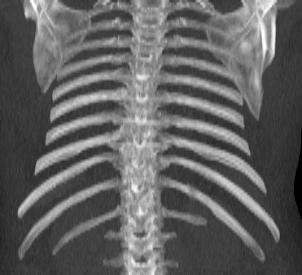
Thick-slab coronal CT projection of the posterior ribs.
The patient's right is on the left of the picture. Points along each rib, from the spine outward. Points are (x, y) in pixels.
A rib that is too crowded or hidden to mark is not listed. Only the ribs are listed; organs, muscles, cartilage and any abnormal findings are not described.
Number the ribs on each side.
Right 2nd rib: (122, 5)
Left 2nd rib: (180, 5)
Right 3rd rib: (120, 24) (100, 26)
Left 3rd rib: (179, 22) (200, 25)
Right 4th rib: (119, 41) (98, 44)
Left 4th rib: (177, 42) (198, 44)
Right 5th rib: (118, 59) (97, 60) (75, 66)
Left 5th rib: (176, 61) (196, 62) (216, 69)
Right 6th rib: (116, 73) (94, 77) (73, 84)
Left 6th rib: (173, 79) (193, 81) (214, 87)
Right 7th rib: (113, 94) (92, 98) (71, 104)
Left 7th rib: (171, 98) (192, 101) (212, 108)
Right 8th rib: (112, 115) (91, 120) (69, 127)
Left 8th rib: (170, 119) (190, 124) (211, 130)
Right 9th rib: (110, 138) (89, 143) (68, 151)
Left 9th rib: (168, 140) (189, 144) (210, 152)
Right 10th rib: (109, 156) (89, 162) (68, 172)
Left 10th rib: (168, 160) (189, 163) (210, 173)
Right 11th rib: (110, 184) (90, 191) (69, 200)
Left 11th rib: (168, 181) (190, 190) (211, 204)
Right 12th rib: (112, 214) (91, 222) (71, 233)
Left 12th rib: (170, 213) (191, 218)